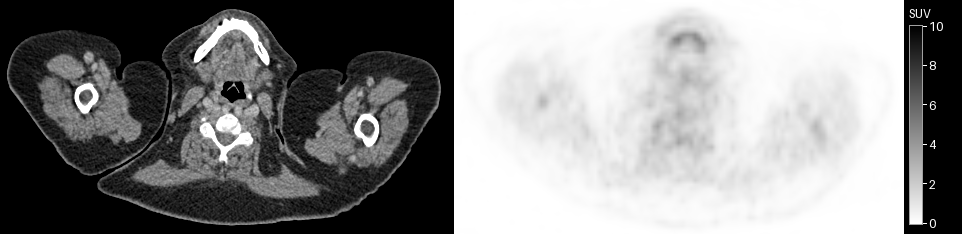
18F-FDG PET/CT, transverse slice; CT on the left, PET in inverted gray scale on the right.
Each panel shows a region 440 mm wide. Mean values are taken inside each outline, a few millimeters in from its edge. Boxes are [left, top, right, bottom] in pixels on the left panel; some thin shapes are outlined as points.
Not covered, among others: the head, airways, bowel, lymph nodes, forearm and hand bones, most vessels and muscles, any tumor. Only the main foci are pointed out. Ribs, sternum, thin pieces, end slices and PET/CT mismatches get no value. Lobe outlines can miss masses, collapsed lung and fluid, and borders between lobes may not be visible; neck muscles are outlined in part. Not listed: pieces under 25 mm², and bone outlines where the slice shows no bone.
Level of the middle cervical spine.
On this slice:
- Left humerus: [355, 113, 378, 147]; SUVmean 1.9
- Right humerus: [75, 83, 97, 113]; SUVmean 1.7
- Cervical vertebrae (parts of two levels): [219, 115, 237, 127] and outline 204,122 212,128 215,140 222,147 228,147 239,135 247,131 252,141 249,144 235,144 226,151 226,161 219,160 221,150 218,145 199,130 and [216, 122, 221, 130] and [232, 124, 240, 132]
There is a focus of increased uptake at the level of the middle of the neck, over 4 cm in front of the spine, near the midline (peak SUV 5.0 in this picture), at [215, 32, 252, 51]. A focus of increased uptake lies at the level of the middle of the neck, near the midline, in front of the spine, at [228, 74, 235, 82]; peak SUV 3.3 in this picture.